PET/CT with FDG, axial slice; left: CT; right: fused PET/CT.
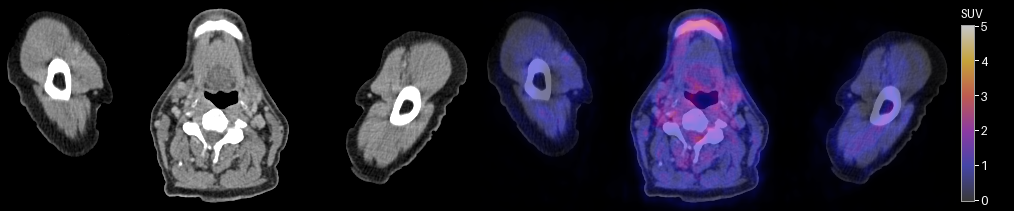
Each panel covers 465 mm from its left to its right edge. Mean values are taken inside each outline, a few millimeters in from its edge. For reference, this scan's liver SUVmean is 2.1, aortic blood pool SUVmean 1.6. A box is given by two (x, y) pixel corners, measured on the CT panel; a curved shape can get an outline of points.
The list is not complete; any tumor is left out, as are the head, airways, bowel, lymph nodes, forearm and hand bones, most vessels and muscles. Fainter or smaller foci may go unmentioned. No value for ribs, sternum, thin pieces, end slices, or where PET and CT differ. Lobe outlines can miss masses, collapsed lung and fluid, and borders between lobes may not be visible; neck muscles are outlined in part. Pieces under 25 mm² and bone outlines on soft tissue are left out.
Level of the middle cervical spine.
| Structure | Location | Uptake |
|---|---|---|
| left humerus | (390, 86)-(420, 125) | SUVmean 1.0 |
| right humerus | (45, 58)-(70, 100) | SUVmean 0.7 |
| cervical vertebra | (203, 109)-(228, 131) and outline (237, 119) (246, 124) (239, 127) (242, 138) (239, 142) (223, 143) (216, 162) (213, 162) (215, 158) (213, 146) (230, 130) (237, 128) (235, 126) and (183, 123)-(211, 149) | SUVmean 1.4 |